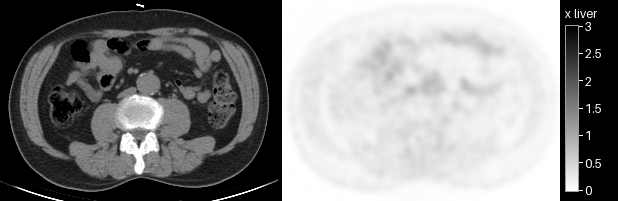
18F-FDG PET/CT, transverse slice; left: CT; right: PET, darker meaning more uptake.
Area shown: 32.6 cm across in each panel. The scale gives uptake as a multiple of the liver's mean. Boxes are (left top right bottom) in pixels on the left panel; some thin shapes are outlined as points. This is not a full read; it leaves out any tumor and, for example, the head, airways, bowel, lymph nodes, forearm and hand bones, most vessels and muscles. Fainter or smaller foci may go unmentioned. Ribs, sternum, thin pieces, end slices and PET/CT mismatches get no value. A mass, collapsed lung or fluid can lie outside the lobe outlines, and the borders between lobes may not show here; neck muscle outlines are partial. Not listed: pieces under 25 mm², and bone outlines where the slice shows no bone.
Abdominal level.
Aorta (137 73 159 93): about 0.7 x liver. IVC: (120 87 134 95). Left paraspinal muscles, (147 143 198 175), about 0.3 x liver. Right paraspinal muscles (80 148 132 177): about 0.3 x liver. The left psoas muscle is at (163 99 188 135), about 0.3 x liver. Right psoas muscle (92 104 114 140): about 0.3 x liver. Vertebrae (parts of two levels): (146 132 158 151) and (120 134 132 150) and (126 141 151 173).